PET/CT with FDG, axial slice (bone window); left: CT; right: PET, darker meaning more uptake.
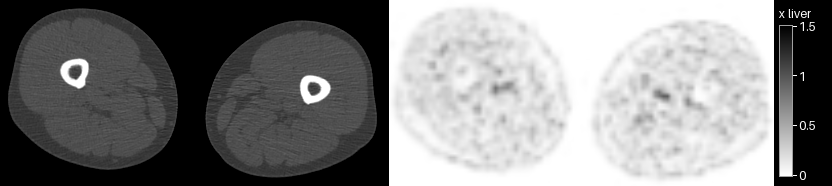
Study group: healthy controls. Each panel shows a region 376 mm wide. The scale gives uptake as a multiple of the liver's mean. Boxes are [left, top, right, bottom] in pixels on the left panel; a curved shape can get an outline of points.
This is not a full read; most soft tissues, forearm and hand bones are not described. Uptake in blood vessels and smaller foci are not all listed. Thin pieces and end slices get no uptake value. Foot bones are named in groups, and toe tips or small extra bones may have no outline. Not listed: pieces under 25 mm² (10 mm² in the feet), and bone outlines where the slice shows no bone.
Thighs.
The left femur is at [299, 74, 331, 104], mean uptake 0.1 times the liver's. The right femur is at [59, 57, 89, 88], mean uptake 0.1 times the liver's.